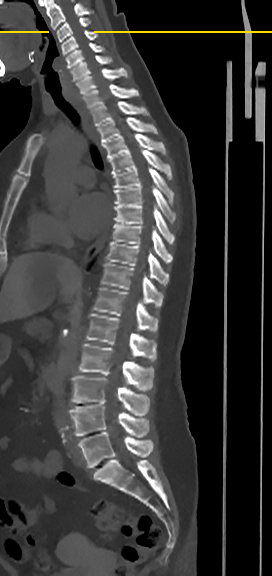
The yellow line on this side view shows where the following axial slice lies.
Level: C3.
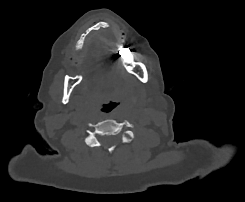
CT, axial slice, bone window.
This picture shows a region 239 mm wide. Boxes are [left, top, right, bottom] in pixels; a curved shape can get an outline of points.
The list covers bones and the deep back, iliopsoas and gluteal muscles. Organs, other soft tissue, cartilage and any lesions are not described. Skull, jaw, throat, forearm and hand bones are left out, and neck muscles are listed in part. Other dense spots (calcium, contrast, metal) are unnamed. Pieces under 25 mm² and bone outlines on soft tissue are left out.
On this slice:
- C3: [85, 120, 132, 146] and [122, 135, 130, 142]
- Part of C4: [127, 130, 132, 136]